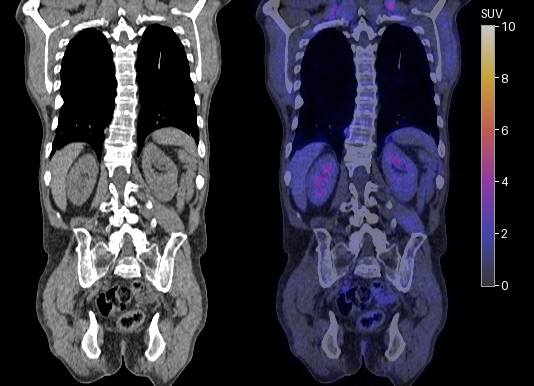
PET/CT with FDG, coronal view; CT on the left, PET fused with CT on the right.
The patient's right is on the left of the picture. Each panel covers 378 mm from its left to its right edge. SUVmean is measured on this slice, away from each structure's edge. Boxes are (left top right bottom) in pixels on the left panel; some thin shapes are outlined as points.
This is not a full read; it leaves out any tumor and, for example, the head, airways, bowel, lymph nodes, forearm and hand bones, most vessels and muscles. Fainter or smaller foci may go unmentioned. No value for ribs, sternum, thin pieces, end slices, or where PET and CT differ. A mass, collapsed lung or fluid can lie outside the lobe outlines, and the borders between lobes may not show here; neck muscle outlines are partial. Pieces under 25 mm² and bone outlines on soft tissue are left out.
The plane lies in the back part of the trunk.
On this slice:
Left kidney: (141 142 176 199); SUVmean about 2.0
Right kidney: (66 154 97 203); SUVmean about 2.4
Liver: (51 142 81 209); SUVmean about 1.7
Left lower lobe: (136 28 198 151); SUVmean about 0.3
Right lower lobe: (51 69 115 158); SUVmean about 0.4
Left upper lobe: (150 24 162 27)
Right upper lobe: (60 28 113 83); SUVmean about 0.3
Spleen: (152 127 195 155); SUVmean about 1.3
Left deep back muscles: (124 0 142 23) and (143 225 147 228); SUVmean about 1.1
Right deep back muscles: (98 2 116 27); SUVmean about 1.6
Left gluteus maximus: outline 192,281 197,285 200,292 200,318 189,339 186,355 182,363 172,374 163,374 160,367 165,363 171,351 174,335 182,320 187,316 190,283; SUVmean about 0.8
Right gluteus maximus: outline 51,279 54,285 53,301 69,332 71,346 78,362 76,366 67,363 58,353 51,328 46,321 44,292; SUVmean about 0.6
Left gluteus medius: (173 244 190 308); SUVmean about 0.7
Right gluteus medius: (52 253 76 310) and (70 234 76 241); SUVmean about 0.6
Left psoas: (135 169 137 175)
Right psoas: (96 165 104 201); SUVmean about 0.8
Left ilium: (156 232 186 291); SUVmean about 1.0
Left hip bone: (145 313 164 361); SUVmean about 0.5
Right ilium: (73 229 95 288); SUVmean about 0.9
Right ischium: (81 311 99 357); SUVmean about 0.5
Sacrum: (90 244 118 278) and (136 245 159 284) and (114 257 139 276); SUVmean about 0.6
Left scapula: outline 198,0 205,0 194,21 200,52 200,80 198,80 195,72 198,65 198,51 193,21 189,16 187,18 184,14 182,16 178,12 171,12 170,10 171,7 176,7 181,9 182,13 184,11 185,13 190,13; SUVmean about 0.6
Right scapula: outline 29,0 38,0 36,10 49,28 56,24 62,24 64,21 69,21 69,23 61,25 58,29 57,27 56,31 53,29 47,39 46,74 47,80 51,82 49,93 45,83 46,37 34,19 23,12 23,6; SUVmean about 0.8
Vertebrae (parts of 17 levels): (118 9 123 14) and (136 15 140 23) and (118 17 125 23) and (101 19 107 25) and (113 24 130 31) and (127 30 136 38) and (112 32 119 40) and (114 45 134 61) and (115 62 135 76) and (116 75 135 89) and (115 88 136 100) and (114 101 136 115) and (110 114 135 130) and (105 129 134 145) and (104 144 132 160) and (105 161 129 175) and (124 182 137 205) and (109 184 116 207) and (130 197 136 203) and (99 199 135 226) and (146 200 151 207) and (105 215 112 229) and (136 215 137 220) and (151 219 155 226) and (110 223 141 244) and (142 232 147 243) and (133 240 140 244); SUVmean about 1.1
Right ribs: (74 21 100 31) and (104 32 109 36) and (59 39 67 48) and (111 45 114 51) and (56 52 62 59) and (54 66 60 74) and (54 81 60 91) and (55 96 62 110) and (51 118 57 128) and (46 142 50 156) and (45 171 50 185)
Left ribs: (142 17 160 20) and (173 26 183 33) and (138 28 144 35) and (181 39 188 46) and (133 43 136 50) and (187 54 192 61) and (190 73 195 81) and (194 94 198 104) and (197 116 201 126) and (198 141 203 156) and (196 176 203 188)
Focal uptake in the lower neck, left of the midline, at (146 0 153 10): peak SUV 4.1 in this picture. There is a focus of increased uptake in the lower neck or upper chest, right of the midline, next to the right deep back muscles (peak SUV 3.2 in this picture), at (90 6 98 18). A focus of increased uptake lies in the chest, right of the midline, next to the spine and the right lower lobe, at (105 131 108 136); peak SUV 2.9 in this picture.